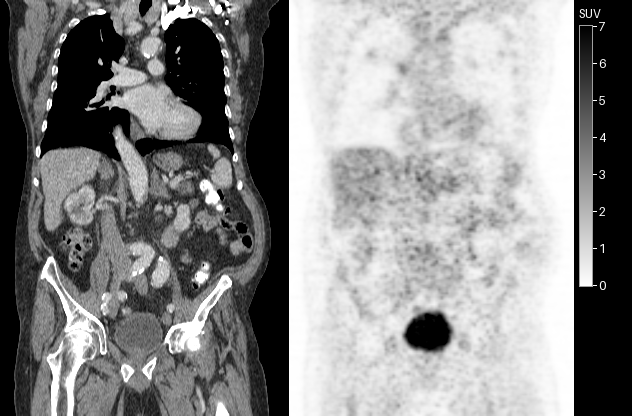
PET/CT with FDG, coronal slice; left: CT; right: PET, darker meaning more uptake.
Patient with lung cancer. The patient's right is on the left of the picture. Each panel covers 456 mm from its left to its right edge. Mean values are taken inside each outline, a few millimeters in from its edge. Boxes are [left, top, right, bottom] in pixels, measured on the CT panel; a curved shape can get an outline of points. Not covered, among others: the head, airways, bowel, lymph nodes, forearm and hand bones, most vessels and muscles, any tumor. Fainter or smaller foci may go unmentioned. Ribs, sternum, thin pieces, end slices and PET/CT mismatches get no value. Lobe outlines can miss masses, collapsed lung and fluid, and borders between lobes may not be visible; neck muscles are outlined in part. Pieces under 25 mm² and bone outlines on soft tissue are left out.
The plane lies in the middle of the trunk.
The left adrenal gland is at [151, 169, 166, 198], SUVmean about 2.9, above the liver. The right adrenal gland is at [98, 159, 113, 181]. The urinary bladder is at [114, 315, 161, 351], peak over SUV 7, where the scale ends. The left kidney is at [174, 204, 189, 229]. Right kidney, [65, 186, 94, 224], SUVmean about 2.3, similar to the liver. Liver [40, 148, 100, 229]: SUVmean about 2.4 outside the focus. Left lower lobe, [190, 99, 232, 153] and [136, 139, 175, 155], SUVmean about 0.6, well below the liver. The right lower lobe is at [40, 81, 128, 158], SUVmean about 0.4, well below the liver. Right middle lobe at [73, 79, 97, 81]. Left upper lobe [164, 19, 224, 110]: SUVmean about 0.5, well below the liver. The right upper lobe is at [57, 15, 123, 81], SUVmean about 0.6, well below the liver. The pancreas is at [174, 182, 193, 194], SUVmean about 1.6, below the liver. The spleen is at [211, 157, 231, 186] and [207, 144, 219, 158], SUVmean about 2.1, similar to the liver. The stomach is at [153, 152, 182, 171], SUVmean about 1.7, below the liver. The left thyroid lobe is at [144, 0, 160, 23], SUVmean about 1.6, below the liver. Right thyroid lobe [124, 0, 138, 20]: SUVmean about 2.0, below the liver. Myocardium, [157, 99, 202, 140], SUVmean about 1.8, below the liver. Left atrium [123, 84, 169, 126]: SUVmean about 1.8, below the liver. The left ventricle is at [160, 105, 188, 128], SUVmean about 2.1, similar to the liver. Aorta, [115, 133, 147, 203] and [132, 242, 154, 263] and [140, 37, 159, 55], SUVmean about 2.4, similar to the liver. Left iliac artery, [152, 257, 168, 286] and [140, 260, 149, 273] and [166, 304, 174, 312], SUVmean about 2.0, below the liver. The right iliac artery is at [101, 292, 110, 314] and [129, 260, 141, 276], SUVmean about 1.8, below the liver. Left iliac vein [133, 274, 147, 293] and [162, 311, 171, 325]: SUVmean about 1.8, below the liver. Right iliac vein, [109, 266, 125, 318], SUVmean about 1.6, below the liver. Inferior vena cava [101, 206, 130, 267]: SUVmean about 1.8, below the liver. Portal and splenic vein at [169, 176, 181, 188]. The pulmonary artery is at [108, 67, 145, 87] and [148, 60, 163, 74], SUVmean about 1.7, below the liver. Right gluteus medius, [31, 281, 51, 349], SUVmean about 0.9. The left gluteus minimus is at [212, 292, 227, 327], SUVmean about 0.6. The right gluteus minimus is at [47, 287, 64, 346], SUVmean about 0.7. Left iliopsoas outline 173,275 183,298 192,298 214,281 216,283 215,288 198,305 189,319 176,321 174,318 and [194, 345, 215, 378]: SUVmean about 1.0. The right iliopsoas is at outline 101,247 106,253 108,273 97,314 93,316 68,293 68,290 63,286 60,274 67,277 77,289 84,292 90,286 92,264, SUVmean about 1.0. Left ilium, acetabulum and superior pubic ramus outline 223,274 230,279 230,284 222,290 218,299 208,309 200,329 190,334 183,343 183,348 178,351 170,351 165,348 164,339 171,326 180,322 191,322 198,307 216,288: SUVmean about 1.3. The left pubic bone is at [142, 356, 156, 379], SUVmean about 1.4. The right ilium and acetabulum are at outline 48,257 51,257 55,262 58,278 70,297 102,324 105,353 99,351 98,341 86,334 67,333 65,328 68,319 63,302 51,283 43,276 42,278 40,276, SUVmean about 1.3. Right pubic bone [121, 364, 133, 381]: SUVmean about 1.1. Left clavicle: [168, 0, 178, 3]. Left femur at [186, 335, 200, 351] and [215, 401, 228, 415]. Right femur [46, 330, 95, 415]: SUVmean about 1.0. Right ribs at [88, 9, 104, 14] and [68, 19, 78, 25] and [59, 34, 65, 42] and [54, 49, 59, 57] and [52, 66, 56, 76] and [52, 82, 56, 91] and [46, 99, 51, 110] and [41, 120, 46, 132] and [35, 146, 39, 156] and [34, 180, 36, 186]. Left ribs at [179, 13, 192, 18] and [202, 19, 211, 25] and [216, 34, 224, 40] and [221, 51, 227, 57] and [223, 66, 228, 76] and [225, 86, 229, 95] and [225, 105, 230, 117] and [229, 127, 233, 140] and [233, 154, 236, 160] and [237, 182, 241, 188].
Focal uptake over the liver, at [86, 171, 89, 173]: peak SUV 4.3 in this picture.